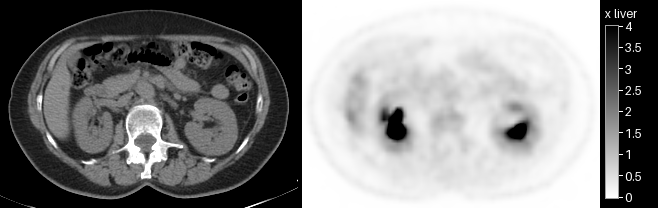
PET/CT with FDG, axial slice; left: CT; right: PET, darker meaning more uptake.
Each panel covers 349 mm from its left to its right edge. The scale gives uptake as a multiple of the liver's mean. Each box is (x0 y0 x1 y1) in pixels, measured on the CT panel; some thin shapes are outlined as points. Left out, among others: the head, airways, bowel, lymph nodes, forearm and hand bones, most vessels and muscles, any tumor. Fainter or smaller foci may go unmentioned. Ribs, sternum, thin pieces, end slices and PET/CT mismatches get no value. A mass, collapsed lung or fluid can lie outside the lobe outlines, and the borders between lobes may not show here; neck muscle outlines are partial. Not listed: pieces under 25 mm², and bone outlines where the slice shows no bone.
Abdominal level.
Gallbladder at (66 53 77 65). Left kidney, (185 98 237 155), mean uptake 2.0 times the liver's. Right kidney (72 97 112 152): mean uptake 3.5 times the liver's. The liver is at (44 57 70 138), here 1.1 times the whole liver's mean. Pancreas, (105 75 132 93), mean uptake 0.8 times the liver's. Aorta, (135 82 154 97), mean uptake 0.9 times the liver's. The inferior vena cava is at (117 94 130 106). Left deep back muscles, (154 151 206 184), mean uptake 0.4 times the liver's. Right deep back muscles (87 157 139 183): mean uptake 0.4 times the liver's. Left psoas at (166 118 175 139). The right psoas is at (114 124 122 144). Vertebrae (parts of two levels) outline 137,106 156,108 161,119 160,139 166,143 181,145 169,146 165,150 166,159 162,159 152,148 157,139 149,132 139,133 133,139 133,144 139,149 134,161 127,162 129,152 126,149 117,151 129,142 126,119 and (141 152 159 178) and (135 153 143 162): mean uptake 1.0 times the liver's. Right ribs at (37 96 40 110) and (47 134 56 147) and (83 160 95 164). Left ribs at (257 97 262 111) and (237 138 247 152) and (204 159 213 161).
On PET there is increased uptake at (200 118 228 142), in or next to the left kidney (peak above 4 times the liver's mean, the top of the scale). On PET there is increased uptake at (77 107 106 142), in or next to the right kidney (peak above 4 times the liver's mean, the top of the scale).